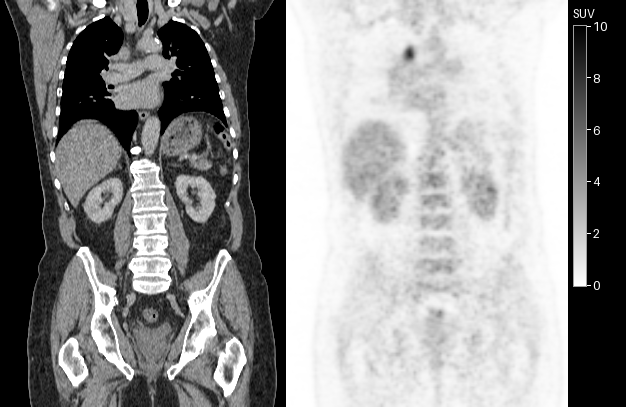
PET/CT with FDG, coronal slice; left: CT; right: PET, darker meaning more uptake.
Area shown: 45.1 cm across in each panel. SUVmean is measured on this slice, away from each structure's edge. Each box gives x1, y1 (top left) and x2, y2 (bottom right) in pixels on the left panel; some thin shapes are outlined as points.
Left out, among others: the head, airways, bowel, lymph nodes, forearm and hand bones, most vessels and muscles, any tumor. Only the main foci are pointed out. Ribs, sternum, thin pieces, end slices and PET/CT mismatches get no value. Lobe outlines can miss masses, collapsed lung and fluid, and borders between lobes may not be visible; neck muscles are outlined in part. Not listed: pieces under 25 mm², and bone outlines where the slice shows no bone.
The plane lies in the middle of the trunk.
The right adrenal gland is at x1=117 y1=163 x2=121 y2=168. The left kidney is at x1=175 y1=174 x2=214 y2=222, SUVmean about 3.1, similar to the liver. Right kidney, x1=83 y1=178 x2=122 y2=222, SUVmean about 3.2, similar to the liver. Liver, x1=55 y1=120 x2=121 y2=205, SUVmean about 2.9. Left lower lobe x1=159 y1=77 x2=225 y2=132: SUVmean about 0.7, well below the liver. Right lower lobe x1=56 y1=84 x2=137 y2=151: SUVmean about 0.7, well below the liver. Right middle lobe: x1=78 y1=79 x2=106 y2=91. Left upper lobe, x1=157 y1=21 x2=213 y2=89, SUVmean about 0.6, well below the liver. Right upper lobe x1=63 y1=17 x2=122 y2=85: SUVmean about 0.6, well below the liver. Pancreas x1=193 y1=159 x2=210 y2=170: SUVmean about 1.6, below the liver. The stomach is at x1=162 y1=116 x2=200 y2=155, SUVmean about 1.9, below the liver. Left thyroid lobe at x1=148 y1=0 x2=152 y2=14 and x1=136 y1=11 x2=136 y2=22. Right thyroid lobe x1=125 y1=0 x2=135 y2=22: SUVmean about 2.3, below the liver. Left atrium, x1=119 y1=81 x2=156 y2=106, SUVmean about 2.3, below the liver. Aorta x1=142 y1=116 x2=160 y2=153 and x1=138 y1=39 x2=161 y2=52: SUVmean about 2.3, below the liver. Portal and splenic vein at x1=189 y1=156 x2=197 y2=160. The pulmonary artery is at x1=106 y1=56 x2=163 y2=83, SUVmean about 2.3, below the liver. Left gluteus medius x1=220 y1=261 x2=247 y2=335: SUVmean about 1.1. Right gluteus medius x1=56 y1=255 x2=87 y2=340: SUVmean about 1.1. Left gluteus minimus, x1=210 y1=291 x2=226 y2=335, SUVmean about 1.4. Right gluteus minimus: outline 91,311 90,325 87,333 81,337 75,337 79,333 79,330 83,324 86,322 and x1=91 y1=296 x2=92 y2=308. The left psoas is at x1=165 y1=191 x2=186 y2=262, SUVmean about 1.1. Left iliacus, x1=189 y1=264 x2=213 y2=288, SUVmean about 1.2. The right psoas is at x1=114 y1=193 x2=130 y2=256, SUVmean about 0.9. The right iliacus is at x1=96 y1=259 x2=113 y2=282, SUVmean about 1.2. Left ilium, acetabulum and ischium, outline 220,249 225,249 230,258 224,264 209,300 214,333 205,339 202,352 189,359 175,373 174,378 170,380 167,372 168,366 179,361 184,338 191,320 191,311 187,300 193,291 199,291 205,287 213,277 215,259, SUVmean about 1.4. Right ilium, acetabulum and ischium outline 82,246 87,246 89,249 94,261 96,277 105,285 113,287 113,307 109,311 109,320 115,332 119,353 123,361 132,369 130,380 98,350 93,338 91,324 95,314 95,291 84,263 78,254 79,248: SUVmean about 1.4. Sacrum, x1=132 y1=279 x2=169 y2=293, SUVmean about 2.6. Left clavicle at x1=168 y1=0 x2=178 y2=7. The right clavicle is at x1=93 y1=0 x2=104 y2=7. The left femur is at x1=214 y1=338 x2=245 y2=397 and x1=204 y1=336 x2=213 y2=346, SUVmean about 0.8. Right femur x1=59 y1=338 x2=87 y2=385: SUVmean about 0.7. Right humerus at x1=46 y1=0 x2=54 y2=8. Vertebrae (parts of six levels), x1=131 y1=159 x2=155 y2=168 and x1=131 y1=167 x2=163 y2=190 and x1=132 y1=191 x2=166 y2=211 and x1=133 y1=214 x2=165 y2=233 and x1=133 y1=234 x2=167 y2=254 and x1=128 y1=257 x2=170 y2=278, SUVmean about 3.1. The right ribs are at x1=93 y1=15 x2=103 y2=20 and x1=76 y1=26 x2=84 y2=33 and x1=67 y1=43 x2=71 y2=48 and x1=62 y1=56 x2=66 y2=63 and x1=59 y1=71 x2=62 y2=78 and x1=57 y1=88 x2=61 y2=97 and x1=56 y1=107 x2=59 y2=115 and x1=53 y1=128 x2=56 y2=136 and x1=51 y1=152 x2=53 y2=162 and x1=55 y1=180 x2=59 y2=188 and x1=65 y1=203 x2=68 y2=209. Left ribs: x1=173 y1=17 x2=184 y2=22 and x1=191 y1=26 x2=199 y2=33 and x1=206 y1=43 x2=209 y2=50 and x1=211 y1=60 x2=214 y2=67 and x1=215 y1=73 x2=219 y2=82 and x1=219 y1=90 x2=223 y2=98 and x1=223 y1=107 x2=228 y2=115 and x1=230 y1=128 x2=233 y2=136 and x1=234 y1=148 x2=236 y2=158 and x1=234 y1=174 x2=236 y2=183.
On PET there is increased uptake at x1=201 y1=188 x2=207 y2=192, in or next to the left kidney (peak SUV 5.5 in this picture). On PET there is increased uptake at x1=90 y1=195 x2=94 y2=202 and x1=110 y1=182 x2=113 y2=185, in or next to the right kidney (highest among them: peak SUV 4.5 in this picture).
Focal uptake in the chest, right of the midline, next to the right upper lobe, at x1=117 y1=47 x2=127 y2=61: peak SUV 8.2 in this picture.